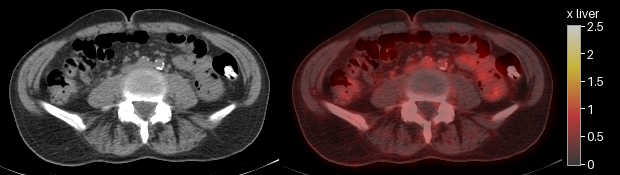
FDG PET/CT, axial slice; left: CT; right: fused PET/CT.
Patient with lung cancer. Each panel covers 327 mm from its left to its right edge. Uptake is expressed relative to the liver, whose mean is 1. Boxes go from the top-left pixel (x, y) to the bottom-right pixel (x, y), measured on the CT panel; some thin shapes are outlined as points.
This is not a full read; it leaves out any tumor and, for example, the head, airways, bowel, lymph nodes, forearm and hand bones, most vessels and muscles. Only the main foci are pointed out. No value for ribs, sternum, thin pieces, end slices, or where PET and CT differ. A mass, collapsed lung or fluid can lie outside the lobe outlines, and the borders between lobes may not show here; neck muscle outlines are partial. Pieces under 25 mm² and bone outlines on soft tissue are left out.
Lower abdomen, at the iliac crests.
Left common iliac artery: (154, 59) to (163, 69). Right common iliac artery at (138, 56) to (148, 64). Left common iliac vein: (142, 63) to (153, 66). The left deep back muscles are at (152, 122) to (202, 153), mean uptake 0.3 times the liver's. The right deep back muscles are at (86, 121) to (137, 153), mean uptake 0.3 times the liver's. Left psoas, (169, 75) to (194, 106), mean uptake 0.3 times the liver's. Right psoas (89, 76) to (120, 107): mean uptake 0.3 times the liver's. Left ilium: (210, 105) to (233, 120). Right ilium at outline (43, 103) (77, 116) (84, 127) (78, 129) (50, 113). The vertebrae (parts of two levels) are at (118, 69) to (171, 121) and outline (130, 110) (141, 121) (146, 123) (148, 136) (145, 142) (141, 136) (141, 127) (123, 118) and (151, 111) to (165, 122).